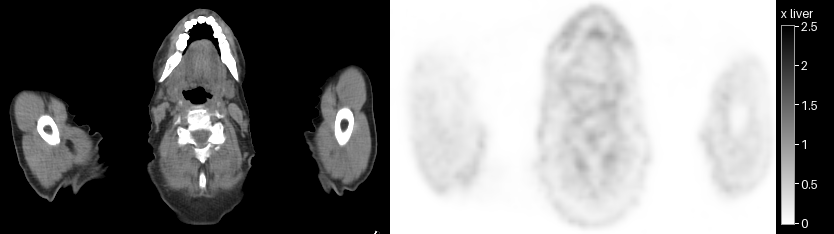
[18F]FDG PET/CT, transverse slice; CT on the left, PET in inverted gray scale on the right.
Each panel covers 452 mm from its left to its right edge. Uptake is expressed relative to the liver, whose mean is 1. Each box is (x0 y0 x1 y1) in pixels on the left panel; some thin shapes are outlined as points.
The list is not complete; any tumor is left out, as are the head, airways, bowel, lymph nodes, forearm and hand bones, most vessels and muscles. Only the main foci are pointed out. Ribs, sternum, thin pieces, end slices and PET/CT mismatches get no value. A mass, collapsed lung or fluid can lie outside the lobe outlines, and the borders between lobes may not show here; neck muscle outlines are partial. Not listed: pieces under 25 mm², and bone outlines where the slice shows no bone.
Level of the middle cervical spine.
Left deep back muscles (part), (209 154 227 186), mean uptake 0.6 times the liver's. The right deep back muscles (part) are at (173 157 194 184), mean uptake 0.5 times the liver's. Left humerus, (335 108 352 143), mean uptake 0.1 times the liver's. The right humerus is at (38 116 58 144), mean uptake 0.3 times the liver's. The cervical vertebrae (parts of four levels) are at (187 110 209 128) and (215 113 222 118) and (204 123 224 147) and (178 125 198 147) and (195 149 209 162) and (200 173 205 189), mean uptake 0.5 times the liver's.